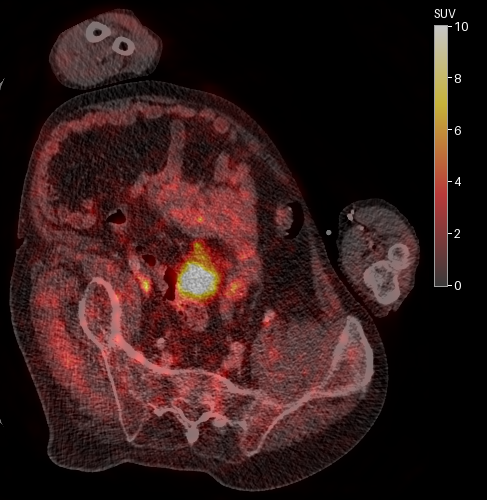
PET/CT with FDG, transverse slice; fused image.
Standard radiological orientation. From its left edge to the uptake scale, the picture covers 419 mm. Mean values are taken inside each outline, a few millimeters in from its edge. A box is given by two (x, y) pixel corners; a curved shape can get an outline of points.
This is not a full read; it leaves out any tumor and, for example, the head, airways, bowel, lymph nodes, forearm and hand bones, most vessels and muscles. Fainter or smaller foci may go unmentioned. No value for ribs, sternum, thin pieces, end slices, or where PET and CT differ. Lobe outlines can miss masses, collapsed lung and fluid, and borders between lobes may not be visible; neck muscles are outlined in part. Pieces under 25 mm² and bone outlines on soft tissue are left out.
Pelvis.
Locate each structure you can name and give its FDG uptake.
The urinary bladder is at (196, 265)-(203, 271). The left iliac artery is at (264, 309)-(274, 320). The right iliac artery is at (129, 257)-(138, 270). Left iliac vein at (226, 348)-(243, 367). Right iliac vein: (138, 266)-(149, 296). Left deep back muscles, (199, 431)-(235, 462), SUVmean 0.6. Right deep back muscles, (143, 420)-(183, 450), SUVmean 0.7. Right gluteus maximus (90, 426)-(117, 442): SUVmean 0.5. The left gluteus medius is at (266, 395)-(355, 450), SUVmean 0.9. Right gluteus medius, outline (41, 275) (51, 281) (52, 300) (61, 327) (88, 357) (111, 394) (112, 411) (103, 421) (79, 408) (72, 395) (56, 379) (42, 353) (32, 307) (33, 281), SUVmean 2.0. Right gluteus minimus outline (59, 277) (71, 278) (75, 310) (94, 343) (95, 353) (82, 347) (67, 328) (55, 296): SUVmean 1.3. The left iliopsoas is at (252, 311)-(343, 397), SUVmean 1.2. Right iliopsoas outline (86, 255) (108, 258) (131, 275) (137, 301) (137, 320) (131, 333) (123, 330) (123, 301) (112, 283) (105, 277) (87, 273) (82, 267) (82, 258): SUVmean 1.8. Left hip bone outline (347, 317) (359, 320) (371, 349) (372, 373) (365, 390) (312, 399) (276, 422) (254, 454) (244, 454) (241, 448) (243, 426) (255, 413) (259, 400) (266, 395) (280, 403) (288, 402) (313, 383) (322, 382) (329, 376): SUVmean 1.4. The right hip bone is at (79, 277)-(145, 441), SUVmean 1.8. Sacrum, (133, 355)-(260, 436), SUVmean 1.8.
Increased uptake in or close to the urinary bladder lies at (177, 242)-(219, 301); peak above SUV 10, the top of the scale.
Further areas of uptake in the abdomen or pelvis: (232, 284)-(237, 291); peak SUV 5.9 in this picture.